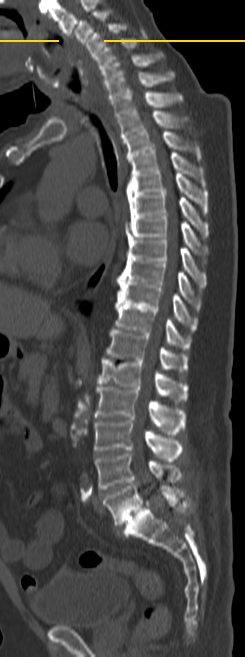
Sagittal CT along the spine; the yellow line, broken over the vertebra, marks the level of the next picture.
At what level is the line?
Level: C4.
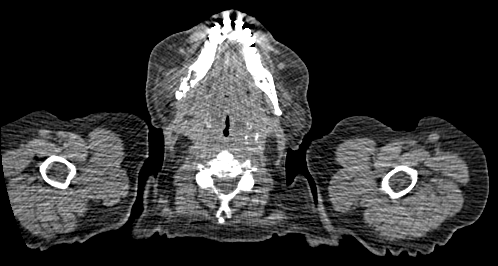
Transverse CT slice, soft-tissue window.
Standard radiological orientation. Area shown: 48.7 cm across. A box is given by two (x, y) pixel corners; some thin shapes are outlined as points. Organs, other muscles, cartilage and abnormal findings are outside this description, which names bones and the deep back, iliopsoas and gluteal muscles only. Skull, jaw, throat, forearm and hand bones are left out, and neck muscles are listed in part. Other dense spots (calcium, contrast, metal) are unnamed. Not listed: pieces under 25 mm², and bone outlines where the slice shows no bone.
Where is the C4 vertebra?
At (197, 160)-(256, 184).
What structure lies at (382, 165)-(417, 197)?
Left humerus.
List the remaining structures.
Part of C3: (217, 151)-(233, 159)
Right deep back muscles (part): (192, 195)-(208, 210)
Part of C5: outline (244, 177) (250, 177) (253, 180) (253, 185) (248, 190) (238, 187) (236, 193) (227, 201) (230, 216) (223, 210) (217, 214) (221, 207) (221, 200) (218, 197) (221, 194) (227, 195) (236, 191) (238, 183) and (200, 177)-(211, 185)
Right humerus: (40, 155)-(74, 188)
Left deep back muscles (part): (234, 195)-(253, 216)